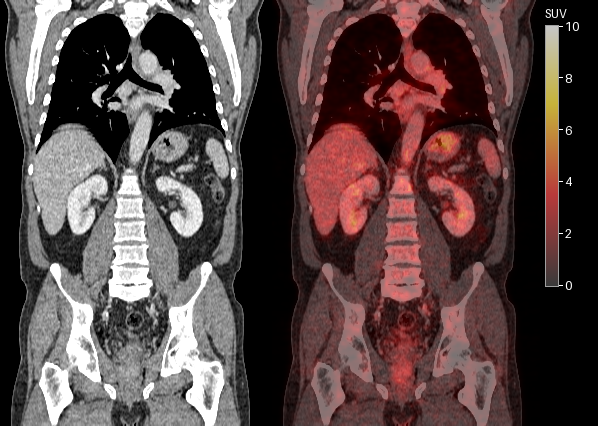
[18F]FDG PET/CT, coronal view; left: CT; right: fused PET/CT.
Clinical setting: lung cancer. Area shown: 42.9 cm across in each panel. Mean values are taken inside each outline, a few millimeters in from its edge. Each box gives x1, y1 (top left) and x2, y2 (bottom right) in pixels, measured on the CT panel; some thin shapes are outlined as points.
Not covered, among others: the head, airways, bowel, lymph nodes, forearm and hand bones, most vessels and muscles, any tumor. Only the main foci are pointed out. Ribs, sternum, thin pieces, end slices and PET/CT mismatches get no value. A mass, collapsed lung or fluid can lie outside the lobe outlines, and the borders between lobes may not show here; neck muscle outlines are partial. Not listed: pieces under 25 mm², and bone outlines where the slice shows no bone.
The plane lies in the middle of the trunk.
Anatomy and uptake:
Left adrenal gland: x1=152 y1=163 x2=158 y2=172
Right adrenal gland: x1=98 y1=163 x2=106 y2=170
Left kidney: x1=156 y1=176 x2=202 y2=235; SUVmean 3.1
Right kidney: x1=67 y1=175 x2=107 y2=234; SUVmean 3.3
Liver: x1=33 y1=128 x2=103 y2=234; SUVmean 2.9
Left lower lobe: x1=148 y1=96 x2=222 y2=145; SUVmean 1.0
Right lower lobe: x1=37 y1=96 x2=128 y2=162 and x1=110 y1=98 x2=118 y2=100; SUVmean 1.0
Right middle lobe: x1=70 y1=92 x2=91 y2=95
Left upper lobe: x1=141 y1=15 x2=213 y2=98; SUVmean 0.8
Right upper lobe: x1=51 y1=15 x2=128 y2=97; SUVmean 0.6
Spleen: x1=206 y1=137 x2=228 y2=177; SUVmean 2.3
Stomach: x1=152 y1=131 x2=187 y2=160; SUVmean 3.6; in or next to it: peak SUV 5.8 in this picture
Left atrium: x1=135 y1=103 x2=137 y2=106
Aorta: x1=129 y1=111 x2=151 y2=162 and x1=139 y1=53 x2=156 y2=74; SUVmean 2.6
Portal and splenic vein: x1=176 y1=163 x2=191 y2=170
Pulmonary artery: x1=152 y1=71 x2=170 y2=82; SUVmean 3.1
Left gluteus medius: x1=202 y1=272 x2=232 y2=356; SUVmean 0.8
Right gluteus medius: x1=30 y1=274 x2=57 y2=367; SUVmean 0.8
Left gluteus minimus: x1=192 y1=304 x2=212 y2=357; SUVmean 1.1
Right gluteus minimus: x1=48 y1=302 x2=71 y2=361; SUVmean 1.1
Left iliopsoas: x1=145 y1=199 x2=198 y2=305; SUVmean 0.8
Right iliopsoas: x1=61 y1=201 x2=113 y2=301; SUVmean 0.8
Left ilium and acetabulum: outline 203,263 210,263 211,267 205,286 195,298 193,309 191,310 191,331 196,344 194,348 184,348 175,355 180,364 179,371 172,372 167,376 161,376 162,357 164,356 164,349 172,327 169,310 175,306 181,306 194,294 199,286; SUVmean 1.3
Left inferior pubic (ischiopubic) ramus and ischium: x1=143 y1=383 x2=153 y2=399
Right ilium, acetabulum and ischium: outline 53,263 59,266 62,284 67,292 82,304 88,304 91,310 92,316 88,331 95,349 97,371 99,372 99,380 95,382 80,371 75,361 76,358 68,352 67,345 70,339 73,310 70,302 63,296 53,274 49,271 49,266; SUVmean 1.1
Right inferior pubic (ischiopubic) ramus and ischium: x1=104 y1=385 x2=114 y2=399
Sacrum: x1=109 y1=283 x2=148 y2=301; SUVmean 2.3
Left femur: x1=175 y1=345 x2=223 y2=425; SUVmean 0.8
Right femur: x1=39 y1=351 x2=79 y2=425; SUVmean 0.7
Left humerus: x1=209 y1=0 x2=235 y2=10; SUVmean 0.5
Right humerus: x1=36 y1=0 x2=48 y2=5
Left scapula: outline 209,4 212,8 225,9 227,11 230,37 240,73 240,97 237,104 234,104 233,100 234,84 227,56 209,12 and x1=193 y1=0 x2=199 y2=3; SUVmean 1.2
Right scapula: outline 49,0 70,0 70,5 67,10 56,12 48,23 39,54 33,100 30,104 27,98 26,77 37,23 35,8 37,4 41,6; SUVmean 1.1
Vertebrae (parts of 8 levels): x1=118 y1=0 x2=123 y2=3 and x1=124 y1=0 x2=158 y2=18 and x1=126 y1=19 x2=142 y2=31 and x1=129 y1=32 x2=136 y2=37 and x1=118 y1=176 x2=139 y2=192 and x1=115 y1=197 x2=142 y2=217 and x1=114 y1=221 x2=144 y2=241 and x1=112 y1=244 x2=147 y2=264 and x1=110 y1=265 x2=150 y2=282; SUVmean 2.5
Right ribs: x1=98 y1=0 x2=112 y2=10 and x1=121 y1=15 x2=124 y2=20 and x1=74 y1=19 x2=84 y2=25 and x1=62 y1=28 x2=69 y2=37 and x1=56 y1=41 x2=62 y2=50 and x1=53 y1=56 x2=57 y2=65 and x1=49 y1=75 x2=55 y2=83 and x1=43 y1=94 x2=50 y2=104 and x1=39 y1=113 x2=45 y2=125 and x1=35 y1=133 x2=39 y2=144 and x1=29 y1=163 x2=32 y2=174
Left ribs: x1=159 y1=0 x2=171 y2=10 and x1=183 y1=19 x2=193 y2=25 and x1=194 y1=32 x2=201 y2=38 and x1=201 y1=45 x2=207 y2=55 and x1=208 y1=66 x2=214 y2=76 and x1=213 y1=84 x2=219 y2=93 and x1=216 y1=103 x2=222 y2=113 and x1=220 y1=120 x2=226 y2=130 and x1=225 y1=139 x2=231 y2=151 and x1=231 y1=167 x2=235 y2=177
Increased uptake in or close to the left kidney lies at x1=185 y1=212 x2=192 y2=219; peak SUV 5.3 in this picture. Increased uptake in or close to the right kidney lies at x1=78 y1=186 x2=81 y2=187, x1=78 y1=214 x2=84 y2=224 and x1=81 y1=193 x2=84 y2=194; highest among them: peak SUV 5.6 in this picture.